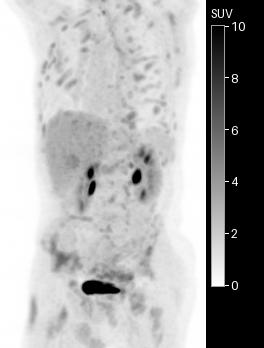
FDG PET of the trunk, maximum intensity projection, left anterior oblique view, rotated 35°, from the shoulders to the upper thighs; darker means more uptake.
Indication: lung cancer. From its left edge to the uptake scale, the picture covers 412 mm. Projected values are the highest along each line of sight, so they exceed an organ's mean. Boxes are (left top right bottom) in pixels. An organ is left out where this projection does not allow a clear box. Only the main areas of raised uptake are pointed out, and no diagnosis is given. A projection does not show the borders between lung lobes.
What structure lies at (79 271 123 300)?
Urinary bladder, peak above SUV 10, the top of the scale.
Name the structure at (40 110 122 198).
Liver, projected value about SUV 3.1.
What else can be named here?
Right kidney: (68 157 104 218); peak above SUV 10, the top of the scale
Left kidney: (126 139 164 207); peak above SUV 10, the top of the scale
Spleen: (139 125 174 171); projected value about SUV 2.0
An area of increased uptake lies over the right hip bone, covering (49 241 72 270); peak SUV 6.2 in this picture. There is a focus of increased uptake over a left rib (peak SUV 4.9 in this picture), at (126 112 135 120). A focus of increased uptake lies over the right hip bone, at (70 256 80 270); peak SUV 4.8 in this picture.
Further increased uptake at (118 286 126 295), (90 266 98 273) and (108 268 112 273) (highest among them: peak SUV 5.7 in this picture) lies outside the named organs, though on this projection it may overlap them. There is also increased uptake at (111 269 130 282) on this projection (peak SUV 5.7 in this picture).